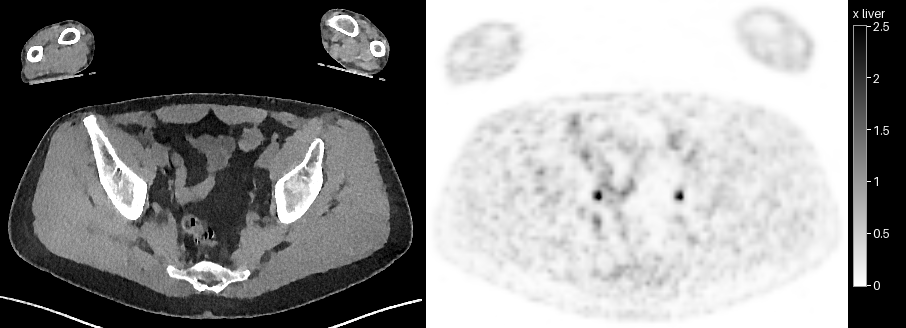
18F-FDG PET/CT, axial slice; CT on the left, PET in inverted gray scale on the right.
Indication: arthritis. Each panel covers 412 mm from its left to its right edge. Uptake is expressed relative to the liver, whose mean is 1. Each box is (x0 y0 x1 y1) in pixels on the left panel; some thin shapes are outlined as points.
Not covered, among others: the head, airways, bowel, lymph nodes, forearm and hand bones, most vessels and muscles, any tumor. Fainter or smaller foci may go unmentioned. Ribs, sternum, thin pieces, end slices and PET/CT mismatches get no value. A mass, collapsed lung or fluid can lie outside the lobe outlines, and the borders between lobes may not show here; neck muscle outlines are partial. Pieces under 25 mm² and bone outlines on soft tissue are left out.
Pelvic level.
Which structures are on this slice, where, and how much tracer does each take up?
Outlined structures:
- Left external iliac artery: (268 141 279 148)
- Right external iliac artery: (152 143 159 151)
- Left external iliac vein: (257 149 268 168)
- Right external iliac vein: (155 149 168 166)
- Left gluteus maximus: outline 381,200 385,206 385,233 373,248 286,280 263,293 254,294 248,290 248,281 275,255 294,244 320,243 347,234; about 0.2 x liver
- Right gluteus maximus: outline 44,215 60,218 98,237 148,252 162,264 168,278 167,288 157,290 133,277 60,253 41,236 38,224; about 0.2 x liver
- Left gluteus medius: (297 130 382 239); about 0.3 x liver
- Right gluteus medius: (38 132 94 225); about 0.3 x liver
- Left gluteus minimus: (309 135 340 217); about 0.2 x liver
- Right gluteus minimus: outline 77,127 82,127 85,132 97,182 116,213 92,200 78,174 72,146 72,134; about 0.3 x liver
- Left iliopsoas muscle: (266 121 319 176); about 0.3 x liver
- Right iliopsoas muscle: (101 124 156 177); about 0.2 x liver
- Left iliac bone: (275 139 324 224); about 0.3 x liver
- Right iliac bone: (84 116 146 219); about 0.4 x liver
- Sacrum: (167 263 249 293); about 0.5 x liver
Further areas of uptake in the abdomen or pelvis: (170 192 174 198) and (251 193 255 198); highest among them: peak above the display maximum of 2.5 x liver.